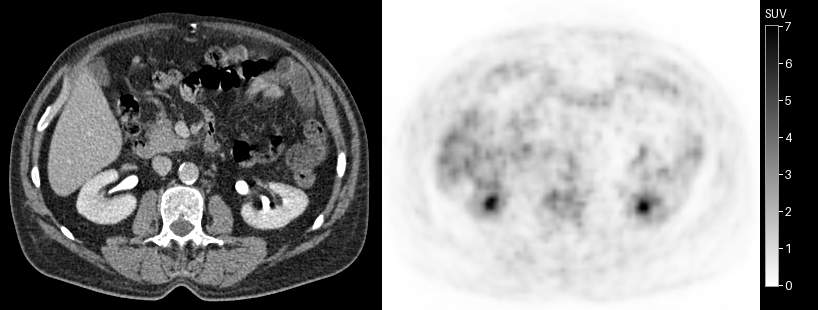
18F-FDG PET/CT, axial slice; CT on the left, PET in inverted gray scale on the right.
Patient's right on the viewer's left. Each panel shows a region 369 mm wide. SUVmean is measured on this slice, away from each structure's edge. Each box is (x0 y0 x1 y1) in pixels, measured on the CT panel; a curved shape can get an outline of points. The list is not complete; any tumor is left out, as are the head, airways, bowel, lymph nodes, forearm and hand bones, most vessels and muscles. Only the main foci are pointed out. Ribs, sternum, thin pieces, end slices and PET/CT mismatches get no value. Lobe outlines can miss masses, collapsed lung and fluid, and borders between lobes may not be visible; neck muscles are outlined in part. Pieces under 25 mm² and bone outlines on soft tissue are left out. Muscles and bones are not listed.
The slice passes through the abdomen.
Outlined structures:
- Gallbladder: (90 60 109 85); SUVmean about 0.8
- Left kidney: (241 183 307 228)
- Right kidney: (76 169 136 224); SUVmean about 2.3
- Liver: (48 69 121 196); SUVmean about 2.0
- Pancreas: (148 118 187 151); SUVmean about 1.0
- Aorta: (177 162 198 182); SUVmean about 2.1
- Inferior vena cava: (151 155 172 174); SUVmean about 1.4
On PET there is increased uptake at (254 197 270 214), in or next to the left kidney (peak over SUV 7, where the scale ends). Increased uptake in or close to the right kidney lies at (101 194 116 210); peak SUV 6.9 in this picture.